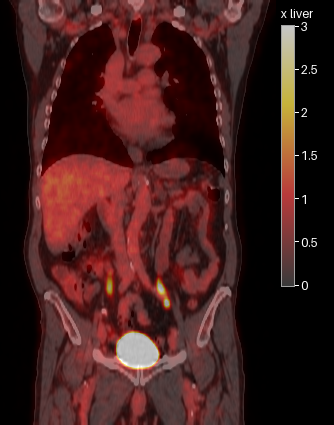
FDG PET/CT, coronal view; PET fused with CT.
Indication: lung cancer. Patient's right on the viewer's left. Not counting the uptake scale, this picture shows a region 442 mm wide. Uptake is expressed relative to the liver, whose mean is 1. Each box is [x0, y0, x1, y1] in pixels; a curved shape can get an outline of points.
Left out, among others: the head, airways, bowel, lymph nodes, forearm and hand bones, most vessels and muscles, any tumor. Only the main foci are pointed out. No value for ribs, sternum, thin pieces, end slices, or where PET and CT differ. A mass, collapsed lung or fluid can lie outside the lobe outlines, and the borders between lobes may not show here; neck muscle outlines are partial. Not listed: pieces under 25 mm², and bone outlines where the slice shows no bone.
The plane lies in the middle of the trunk.
Left adrenal gland at [155, 181, 166, 199]. Urinary bladder [118, 337, 158, 365]: peak over 3 x liver, where the scale ends. Liver, [40, 153, 117, 255] and [121, 169, 129, 186], mean uptake on this slice 1.1 times the whole liver's mean. The left lower lobe is at [149, 128, 224, 174], mean uptake 0.2 times the liver's. Right lower lobe, [42, 122, 131, 174], mean uptake 0.4 times the liver's. Right middle lobe, [46, 94, 105, 146], mean uptake 0.3 times the liver's. The left upper lobe is at [152, 25, 218, 133], mean uptake 0.3 times the liver's. Right upper lobe, [57, 25, 114, 96], mean uptake 0.3 times the liver's. The pancreas is at [169, 184, 182, 196]. Stomach, [154, 159, 189, 177], mean uptake 0.5 times the liver's. Myocardium at [156, 116, 172, 143]. The left atrium is at [114, 94, 160, 140], mean uptake 0.8 times the liver's. Aorta, [126, 175, 150, 265] and [137, 44, 160, 61], mean uptake 0.8 times the liver's. The left iliac artery is at outline 140,262 148,275 150,283 154,284 155,287 159,287 160,291 163,291 165,299 158,299 151,287 141,280 137,271 137,266 140,265. Left external iliac artery at [171, 328, 177, 336]. Right iliac artery: [119, 266, 135, 293] and [99, 309, 106, 318]. The left external iliac or femoral vein is at [168, 334, 177, 349]. The right external iliac vein is at [98, 325, 105, 343]. The right common iliac vein is at [118, 269, 125, 277]. Inferior vena cava [110, 169, 127, 268]: mean uptake 0.8 times the liver's. Portal and splenic vein at [165, 184, 171, 186]. Pulmonary artery [118, 72, 154, 93]: mean uptake 0.8 times the liver's. Left gluteus medius: [224, 319, 231, 343]. Right gluteus medius at [48, 322, 51, 333]. Left gluteus minimus, [214, 306, 225, 349], mean uptake 0.2 times the liver's. The right gluteus minimus is at [50, 306, 62, 343], mean uptake 0.3 times the liver's. Left iliopsoas outline 208,300 211,300 211,302 207,306 202,321 197,328 195,346 198,361 210,362 213,371 207,386 200,386 192,368 190,353 184,346 180,346 178,340 178,322 175,309 178,309 180,318 184,322 185,319 195,316 196,312 200,312 207,305: mean uptake 0.3 times the liver's. The right iliopsoas is at [68, 309, 97, 355] and [63, 366, 84, 386], mean uptake 0.4 times the liver's. Left ilium outline 220,287 228,287 230,293 222,296 214,309 207,343 204,346 198,346 198,331: mean uptake 0.4 times the liver's. Left pubic bone, outline 182,350 185,353 183,361 178,361 177,365 172,365 171,368 163,368 162,371 156,371 149,380 146,380 145,383 140,383 141,366 154,366 155,362 161,359 162,356 176,356, mean uptake 0.4 times the liver's. The right ilium is at outline 46,291 52,291 53,294 57,294 64,308 67,309 68,315 77,328 80,343 72,343 70,340 68,331 64,327 62,316 55,303 50,302 49,299 44,299, mean uptake 0.5 times the liver's. Right pubic bone, outline 93,350 99,350 105,359 114,359 117,356 123,362 127,362 128,366 137,366 137,383 133,383 131,378 127,377 123,371 119,371 118,368 109,368 108,365 104,365 103,361 96,361 92,355, mean uptake 0.7 times the liver's. The left clavicle is at [174, 6, 184, 18]. Right clavicle: [91, 6, 100, 15]. Left humerus: [225, 0, 243, 21]. Right humerus, [38, 0, 62, 21], mean uptake 0.3 times the liver's. Vertebra: [129, 0, 143, 8]. Right ribs at [91, 22, 100, 30] and [71, 37, 77, 46] and [62, 59, 65, 68] and [56, 78, 60, 86] and [51, 94, 55, 99] and [46, 106, 51, 115] and [44, 119, 49, 127] and [42, 137, 46, 149] and [37, 166, 40, 174] and [36, 197, 39, 208]. The left ribs are at [173, 22, 184, 30] and [194, 37, 201, 46] and [207, 59, 210, 65] and [210, 75, 215, 83] and [214, 91, 219, 96] and [216, 103, 221, 108] and [216, 116, 221, 124] and [220, 137, 224, 146] and [224, 159, 227, 171] and [225, 191, 228, 202].
Focal uptake at the edge of the left iliac artery, at [157, 281, 164, 293]: peak over 3 x liver, where the scale ends.
There is increased uptake outside the named organs at [108, 281, 111, 293] and [164, 300, 169, 305] (brightest of these: peak over 3 x liver, where the scale ends).